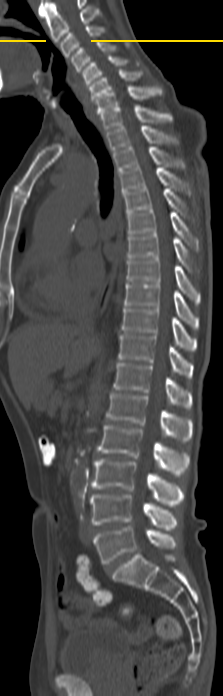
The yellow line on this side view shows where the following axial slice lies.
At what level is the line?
The line runs through the body of C3.
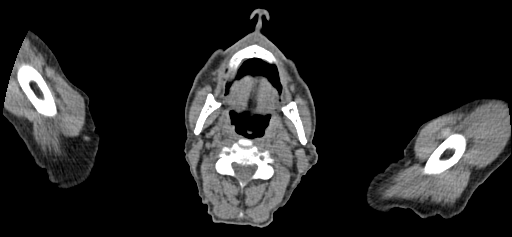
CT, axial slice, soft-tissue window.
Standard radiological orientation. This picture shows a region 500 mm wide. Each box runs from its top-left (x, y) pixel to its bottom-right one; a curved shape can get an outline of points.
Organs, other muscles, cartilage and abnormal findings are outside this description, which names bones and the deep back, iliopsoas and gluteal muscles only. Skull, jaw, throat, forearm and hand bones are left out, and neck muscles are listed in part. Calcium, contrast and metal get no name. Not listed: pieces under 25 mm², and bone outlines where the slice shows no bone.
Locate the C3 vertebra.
At (217, 145) to (273, 179).
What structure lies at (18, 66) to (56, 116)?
Right humerus.
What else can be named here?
Left humerus: (423, 135) to (464, 175)
Part of C2: (240, 140) to (250, 144)